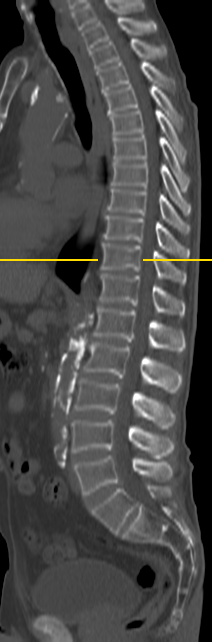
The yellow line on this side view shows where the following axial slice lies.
Level: T11.
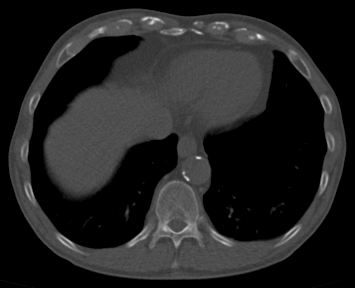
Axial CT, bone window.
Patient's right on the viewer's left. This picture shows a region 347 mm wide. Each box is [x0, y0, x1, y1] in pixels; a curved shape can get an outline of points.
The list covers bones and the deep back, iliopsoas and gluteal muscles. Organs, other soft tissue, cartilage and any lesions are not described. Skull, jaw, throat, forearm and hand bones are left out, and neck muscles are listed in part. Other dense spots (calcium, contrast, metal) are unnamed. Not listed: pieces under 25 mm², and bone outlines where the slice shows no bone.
On this slice:
Part of T10: [172, 260, 177, 266]
T11 vertebra: [149, 181, 204, 248]
Left 6th rib: [289, 52, 310, 79]
Left 7th rib: [320, 95, 331, 114]
Left 8th rib: [326, 133, 333, 151]
Left 9th rib: [318, 172, 327, 194]
Left 10th rib: [274, 226, 299, 246]
Left 11th rib: [209, 229, 231, 245]
Right 6th rib: [55, 49, 71, 66]
Right 7th rib: [29, 93, 39, 114]
Right 8th rib: [21, 141, 28, 162]
Right 9th rib: [24, 183, 36, 205]
Right 10th rib: [57, 234, 88, 254]
Right 11th rib: [127, 223, 152, 246]
Left deep back muscles: [181, 243, 248, 268]
Right deep back muscles: [115, 243, 171, 266]